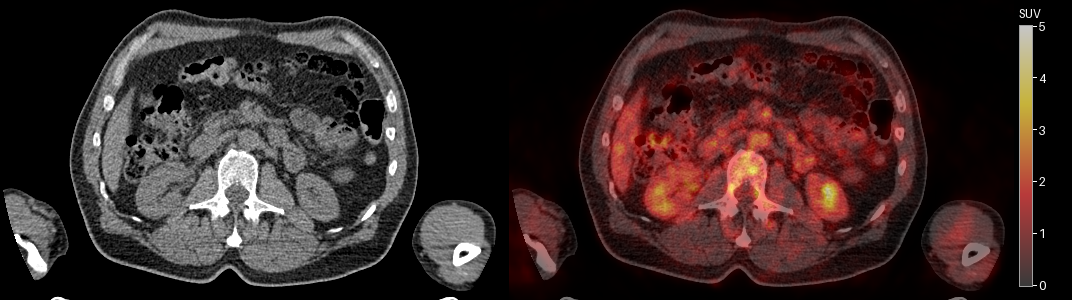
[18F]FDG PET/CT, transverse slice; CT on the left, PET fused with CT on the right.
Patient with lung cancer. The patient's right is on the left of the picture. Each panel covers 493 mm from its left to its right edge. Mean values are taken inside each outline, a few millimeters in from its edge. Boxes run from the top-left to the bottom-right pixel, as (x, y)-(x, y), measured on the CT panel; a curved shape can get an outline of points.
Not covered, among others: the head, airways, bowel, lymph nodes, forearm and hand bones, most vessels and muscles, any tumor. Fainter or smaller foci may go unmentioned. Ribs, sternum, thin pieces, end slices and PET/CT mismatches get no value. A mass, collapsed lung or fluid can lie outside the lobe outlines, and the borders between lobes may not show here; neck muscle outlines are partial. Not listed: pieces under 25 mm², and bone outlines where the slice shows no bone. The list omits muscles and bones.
Abdomen.
Gallbladder: (140, 95)-(151, 105). Left kidney (297, 174)-(337, 220): SUVmean about 2.4. The right kidney is at (135, 161)-(183, 217), SUVmean about 2.2. Liver, (101, 91)-(131, 190), SUVmean about 1.8. The pancreas is at (203, 111)-(250, 134), SUVmean about 1.1. The aorta is at (238, 129)-(260, 148), SUVmean about 2.4. Inferior vena cava at (208, 134)-(228, 151).
Increased uptake in or close to the left kidney lies at (316, 187)-(322, 197); peak SUV 4.6 in this picture.